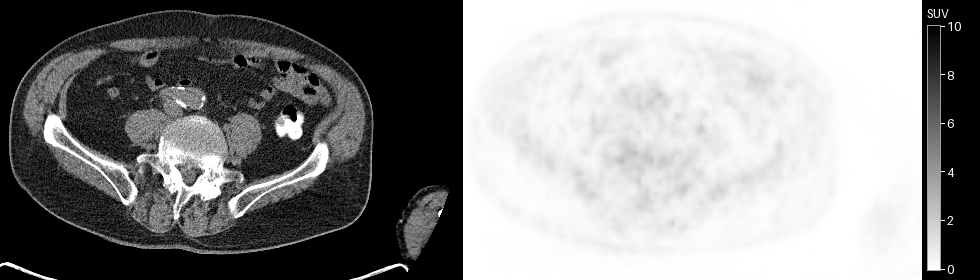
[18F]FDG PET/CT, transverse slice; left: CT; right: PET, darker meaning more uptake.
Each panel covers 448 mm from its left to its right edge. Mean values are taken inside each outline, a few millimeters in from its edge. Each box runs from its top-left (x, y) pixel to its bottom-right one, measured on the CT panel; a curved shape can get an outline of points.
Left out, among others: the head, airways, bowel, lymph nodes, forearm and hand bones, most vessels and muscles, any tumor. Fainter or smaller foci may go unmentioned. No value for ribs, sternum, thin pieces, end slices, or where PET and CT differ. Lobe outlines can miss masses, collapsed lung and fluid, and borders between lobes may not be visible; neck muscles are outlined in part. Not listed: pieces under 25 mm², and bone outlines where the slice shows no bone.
Level of the iliac crests.
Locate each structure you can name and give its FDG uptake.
Outlined structures:
Aorta: (187, 89) to (203, 100)
Left common iliac artery: (187, 95) to (202, 107)
Right common iliac artery: (160, 86) to (188, 105); SUVmean 1.2
Inferior vena cava: (166, 101) to (180, 114)
Left deep back muscles: (184, 201) to (225, 234); SUVmean 0.7
Right deep back muscles: (137, 181) to (172, 228); SUVmean 0.7
Left gluteus medius: (255, 180) to (313, 208)
Right gluteus medius: outline (53, 151) (63, 152) (99, 172) (111, 186) (112, 196) (64, 170) (53, 159); SUVmean 0.6
Left psoas: (229, 114) to (259, 157); SUVmean 1.0
Right psoas: (127, 109) to (163, 145); SUVmean 0.9
Left ilium: outline (318, 141) (325, 141) (328, 146) (328, 159) (320, 173) (267, 191) (240, 216) (233, 217) (227, 205) (233, 197) (249, 186) (293, 172) (312, 154); SUVmean 1.0
Right ilium: outline (50, 112) (60, 118) (69, 136) (90, 154) (110, 163) (122, 164) (137, 189) (131, 204) (124, 204) (112, 184) (94, 167) (44, 139) (44, 123); SUVmean 1.1
Vertebrae (parts of two levels): (190, 117) to (202, 120) and outline (161, 138) (173, 148) (201, 157) (219, 157) (222, 167) (240, 172) (242, 180) (213, 183) (212, 193) (217, 189) (219, 193) (208, 199) (192, 194) (180, 206) (179, 216) (175, 217) (173, 205) (178, 191) (170, 187) (175, 183) (171, 179) (166, 183) (161, 172) (151, 163) (138, 160) (143, 154) (157, 154); SUVmean 1.6